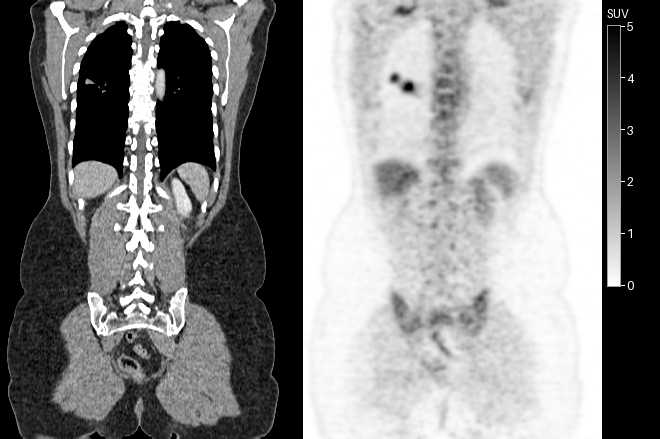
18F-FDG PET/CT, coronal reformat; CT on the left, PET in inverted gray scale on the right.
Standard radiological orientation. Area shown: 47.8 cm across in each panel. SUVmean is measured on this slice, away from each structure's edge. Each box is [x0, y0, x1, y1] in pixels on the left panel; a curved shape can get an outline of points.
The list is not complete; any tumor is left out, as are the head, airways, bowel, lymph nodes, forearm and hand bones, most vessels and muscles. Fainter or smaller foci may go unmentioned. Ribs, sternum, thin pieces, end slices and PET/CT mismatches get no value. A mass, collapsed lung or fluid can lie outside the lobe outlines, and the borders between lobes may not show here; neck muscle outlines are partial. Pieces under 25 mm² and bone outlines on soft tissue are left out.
The plane lies in the back part of the trunk.
Left kidney: [171, 178, 191, 217]. Liver, [74, 161, 116, 196], SUVmean 2.7. The left lower lobe is at [156, 60, 214, 177], SUVmean 0.6, well below the liver. Right lower lobe, [72, 66, 129, 175], SUVmean 0.6, well below the liver. Left upper lobe, [157, 21, 211, 82], SUVmean 0.5, well below the liver. Right upper lobe [79, 23, 131, 76]: SUVmean 0.5, well below the liver. The spleen is at [177, 161, 208, 200], SUVmean 1.9, below the liver. The aorta is at [154, 68, 165, 100]. The left deep back muscles are at [144, 227, 183, 295] and [156, 0, 166, 10], SUVmean 0.9. Right deep back muscles [90, 236, 133, 299] and [125, 0, 141, 14]: SUVmean 0.9. Left gluteus maximus, [157, 306, 230, 423], SUVmean 0.8. The right gluteus maximus is at [58, 304, 122, 417], SUVmean 0.8. Left gluteus medius at [186, 298, 192, 309]. The left ilium is at [168, 287, 186, 335], SUVmean 2.5. The right ilium is at [88, 293, 105, 335], SUVmean 2.5. The sacrum is at [104, 304, 169, 335], SUVmean 2.4. Left scapula, outline 232,15 232,22 228,28 229,52 227,60 227,93 225,102 223,104 222,94 226,85 226,58 228,55 228,41 225,30 219,25 217,21 224,21 227,17 231,17 and [234, 0, 246, 5], SUVmean 1.4. The right scapula is at outline 53,2 62,2 61,14 65,22 71,28 78,28 67,39 63,54 64,98 62,97 62,53 66,36 57,17 54,16 50,8, SUVmean 1.5. The vertebrae (parts of 18 levels) are at [143, 0, 153, 5] and [166, 4, 170, 7] and [140, 8, 155, 16] and [126, 13, 142, 29] and [149, 15, 165, 27] and [135, 28, 141, 37] and [151, 28, 155, 38] and [135, 45, 141, 57] and [148, 47, 153, 59] and [132, 60, 150, 74] and [131, 75, 150, 89] and [131, 92, 150, 106] and [131, 107, 152, 121] and [133, 124, 138, 134] and [144, 124, 150, 134] and [131, 139, 136, 149] and [146, 139, 150, 149] and [130, 154, 136, 170] and [145, 154, 152, 170] and [129, 173, 136, 192] and [144, 173, 150, 192] and outline 131,195 136,204 136,209 138,210 134,218 134,226 132,224 131,212 126,211 122,207 118,207 119,203 126,204 and outline 147,195 150,203 156,206 159,204 160,209 146,212 144,228 142,218 140,217 140,208 and [124, 218, 153, 250] and [114, 223, 119, 230] and [158, 225, 163, 230] and [125, 242, 128, 249] and [149, 242, 153, 250] and [133, 251, 146, 267] and [128, 272, 143, 284] and outline 137,287 142,293 147,293 148,295 153,296 152,301 147,301 141,295 135,295 127,303 121,305 121,298 131,295, SUVmean 2.3. Right ribs at [104, 13, 124, 23] and [128, 30, 131, 35] and [86, 34, 94, 40] and [132, 43, 135, 50] and [78, 47, 85, 55] and [131, 56, 134, 65] and [73, 64, 78, 74] and [129, 69, 132, 80] and [71, 83, 75, 93] and [129, 88, 131, 95] and [71, 99, 75, 112] and [128, 101, 131, 110] and [128, 116, 132, 127] and [71, 120, 73, 130] and [125, 137, 130, 143] and [68, 141, 72, 153] and [123, 158, 127, 164] and [69, 171, 72, 183] and [122, 186, 124, 190] and [112, 188, 120, 194] and [78, 199, 82, 207]. The left ribs are at [167, 15, 177, 20] and [188, 21, 202, 31] and [158, 30, 162, 35] and [205, 38, 212, 46] and [154, 45, 158, 52] and [211, 51, 216, 59] and [152, 58, 155, 67] and [213, 66, 217, 78] and [151, 75, 152, 80] and [214, 84, 217, 95] and [212, 103, 216, 115] and [152, 103, 153, 110] and [151, 116, 154, 128] and [213, 126, 216, 136] and [151, 137, 156, 145] and [215, 146, 218, 160] and [154, 158, 158, 166] and [215, 178, 217, 190] and [157, 188, 166, 196] and [201, 201, 205, 211].
There is a focus of increased uptake in the right lung field, in or next to the right lower lobe (peak above SUV 5, the top of the scale), at [101, 83, 109, 89]. There is a focus of increased uptake in the right lung field, in or next to the right upper lobe (peak SUV 4.4 in this picture), at [89, 75, 92, 80]. There is a focus of increased uptake in the lower neck, right of the midline (peak SUV 4.1 in this picture), at [96, 9, 105, 12].